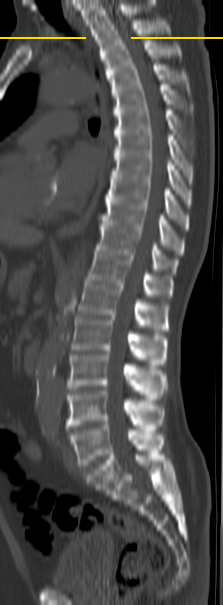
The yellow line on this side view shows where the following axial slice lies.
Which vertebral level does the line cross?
The slice is at T2.
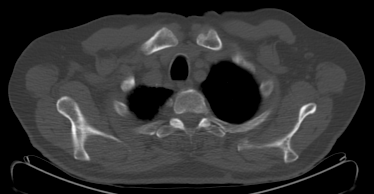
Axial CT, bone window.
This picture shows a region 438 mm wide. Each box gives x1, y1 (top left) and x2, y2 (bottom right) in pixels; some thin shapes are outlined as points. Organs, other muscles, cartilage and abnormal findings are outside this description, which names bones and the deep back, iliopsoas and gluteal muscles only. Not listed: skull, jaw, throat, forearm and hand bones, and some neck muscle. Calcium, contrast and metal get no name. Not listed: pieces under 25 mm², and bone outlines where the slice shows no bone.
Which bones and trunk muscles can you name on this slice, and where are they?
[{"structure": "T2 vertebra", "location": "x1=174 y1=89 x2=205 y2=113 and x1=176 y1=125 x2=184 y2=129"}, {"structure": "part of T3", "location": "x1=157 y1=119 x2=182 y2=137 and x1=198 y1=118 x2=224 y2=136"}, {"structure": "left 1st rib", "location": "x1=234 y1=55 x2=252 y2=70"}, {"structure": "left 2nd rib", "location": "x1=260 y1=82 x2=272 y2=96"}, {"structure": "left 3rd rib", "location": "outline 267,111 264,119 252,128 235,132 226,131 210,117 231,125 240,125"}, {"structure": "right 1st rib", "location": "x1=122 y1=77 x2=134 y2=91"}, {"structure": "right 2nd rib", "location": "x1=115 y1=102 x2=128 y2=115"}, {"structure": "right 3rd rib", "location": "x1=137 y1=124 x2=154 y2=134"}, {"structure": "left clavicle", "location": "x1=197 y1=29 x2=222 y2=50"}, {"structure": "right clavicle", "location": "x1=140 y1=27 x2=177 y2=54"}, {"structure": "left scapula", "location": "outline 309,102 316,107 314,112 303,119 292,137 291,146 297,155 294,160 285,161 282,150 276,146 240,148 245,140 265,144 286,134 296,122 300,107"}, {"structure": "right scapula", "location": "outline 62,96 72,97 89,122 112,137 88,137 84,142 88,159 74,156 71,123 56,108 56,102"}, {"structure": "left deep back muscles", "location": "x1=195 y1=132 x2=221 y2=156"}, {"structure": "right deep back muscles", "location": "x1=157 y1=132 x2=185 y2=155"}]